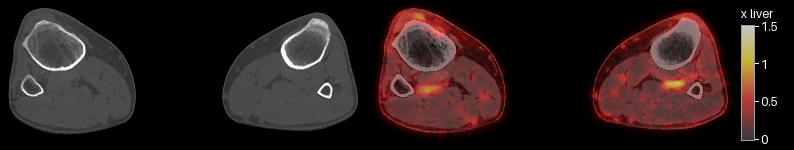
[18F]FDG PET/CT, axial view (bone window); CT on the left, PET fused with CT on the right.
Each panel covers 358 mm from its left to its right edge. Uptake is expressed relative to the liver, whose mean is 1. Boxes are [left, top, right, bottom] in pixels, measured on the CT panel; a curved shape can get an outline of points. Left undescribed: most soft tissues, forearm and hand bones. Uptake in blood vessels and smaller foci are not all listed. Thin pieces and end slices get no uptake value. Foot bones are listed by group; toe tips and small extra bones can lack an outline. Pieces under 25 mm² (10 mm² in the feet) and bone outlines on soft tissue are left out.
The slice passes through the lower legs.
Left fibula at [318, 81, 332, 98]. Right fibula, [20, 73, 42, 95], mean uptake 0.1 times the liver's. The left tibia is at [281, 18, 331, 69], mean uptake 0.1 times the liver's. Right tibia [22, 19, 85, 71]: mean uptake 0.1 times the liver's.